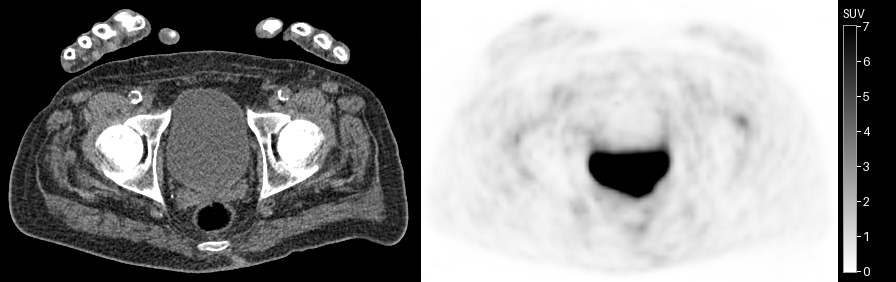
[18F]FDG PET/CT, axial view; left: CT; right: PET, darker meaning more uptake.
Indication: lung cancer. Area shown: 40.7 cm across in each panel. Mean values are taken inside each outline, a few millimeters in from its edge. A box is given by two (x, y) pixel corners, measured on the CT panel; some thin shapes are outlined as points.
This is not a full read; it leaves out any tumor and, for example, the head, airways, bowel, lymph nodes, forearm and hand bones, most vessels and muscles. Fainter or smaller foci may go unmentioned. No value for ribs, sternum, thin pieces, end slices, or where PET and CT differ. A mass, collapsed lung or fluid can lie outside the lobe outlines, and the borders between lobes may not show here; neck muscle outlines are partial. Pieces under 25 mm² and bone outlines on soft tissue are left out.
Pelvic level.
[{"structure": "bladder", "location": "(168, 89)-(248, 187)", "uptake": "peak above the display maximum of SUV 7"}, {"structure": "left external iliac or femoral artery", "location": "(278, 87)-(291, 100)"}, {"structure": "right external iliac or femoral artery", "location": "(129, 90)-(140, 103)"}, {"structure": "left external iliac or femoral vein", "location": "(268, 95)-(279, 107)"}, {"structure": "right external iliac or femoral vein", "location": "(141, 96)-(151, 107)"}, {"structure": "left gluteus maximus", "location": "outline (366, 190) (376, 190) (379, 195) (380, 214) (377, 217) (338, 218) (262, 249) (251, 249) (244, 243) (249, 233) (264, 222)", "uptake": "mean SUV 0.6"}, {"structure": "right gluteus maximus", "location": "outline (58, 198) (118, 218) (153, 222) (177, 233) (187, 242) (188, 251) (181, 254) (162, 246) (77, 228) (55, 214) (52, 204)", "uptake": "mean SUV 0.6"}, {"structure": "left gluteus medius", "location": "(341, 173)-(353, 188)"}, {"structure": "right gluteus medius", "location": "(46, 145)-(82, 195)", "uptake": "mean SUV 0.6"}, {"structure": "left gluteus minimus", "location": "(331, 128)-(347, 164)"}, {"structure": "right gluteus minimus", "location": "outline (71, 141) (85, 171) (100, 184) (89, 183) (78, 177) (69, 154)"}, {"structure": "left iliopsoas muscle", "location": "(285, 88)-(325, 114)", "uptake": "mean SUV 0.9"}, {"structure": "right iliopsoas muscle", "location": "(87, 92)-(130, 115)", "uptake": "mean SUV 0.7"}, {"structure": "left pelvic bone around the acetabulum", "location": "outline (248, 108) (255, 113) (287, 115) (290, 120) (284, 125) (284, 131) (280, 129) (271, 136) (271, 151) (275, 156) (279, 156) (279, 152) (298, 164) (316, 165) (313, 174) (304, 180) (260, 200) (263, 155) (260, 142) (246, 120)", "uptake": "mean SUV 0.8"}, {"structure": "right pelvic bone around the acetabulum", "location": "(109, 110)-(171, 203)", "uptake": "mean SUV 0.7"}, {"structure": "coccyx or lowest sacrum", "location": "(203, 241)-(227, 251)"}, {"structure": "left femur", "location": "(277, 118)-(324, 174)", "uptake": "mean SUV 0.6"}, {"structure": "right femur", "location": "(95, 123)-(142, 176)", "uptake": "mean SUV 0.6"}]
On PET there is increased uptake at (167, 145)-(248, 198), in or next to the bladder (peak above the display maximum of SUV 7).